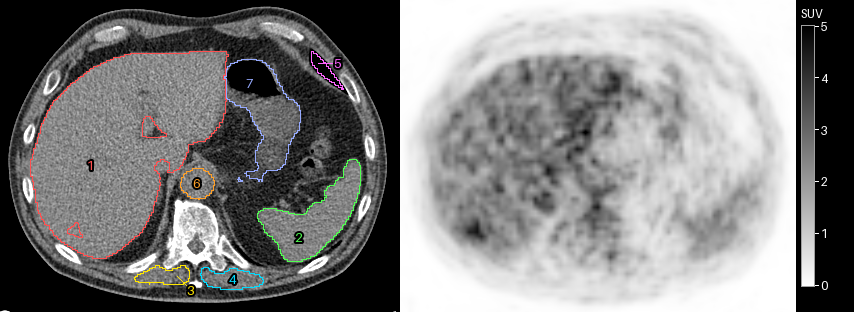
18F-FDG PET/CT, axial view; CT on the left, PET in inverted gray scale on the right.
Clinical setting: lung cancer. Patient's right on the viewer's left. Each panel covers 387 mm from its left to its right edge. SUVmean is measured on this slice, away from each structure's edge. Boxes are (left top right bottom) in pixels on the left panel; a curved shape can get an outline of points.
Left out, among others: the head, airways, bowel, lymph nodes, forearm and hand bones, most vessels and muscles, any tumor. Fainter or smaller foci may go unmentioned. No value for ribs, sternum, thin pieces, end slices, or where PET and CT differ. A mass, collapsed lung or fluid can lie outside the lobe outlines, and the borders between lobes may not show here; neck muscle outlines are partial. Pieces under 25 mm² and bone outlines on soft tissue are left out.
Lower chest and upper abdomen.
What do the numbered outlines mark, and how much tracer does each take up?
1: liver, SUVmean 2.5
2: spleen, SUVmean 1.8
3: right deep back muscles, SUVmean 0.7
4: left deep back muscles, SUVmean 0.8
5: left upper lobe
6: aorta, SUVmean 2.6
7: stomach, SUVmean 1.6; in or next to it: peak SUV 4.4 in this picture
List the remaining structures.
Right adrenal gland: (157 186 162 202)
Inferior vena cava: (155 160 168 172)
Portal and splenic vein: (143 117 153 135)
Vertebrae (parts of two levels): (164 201 226 270) and (190 281 200 287); SUVmean 2.4
Right ribs: (44 73 59 93) and (24 125 34 142) and (23 179 32 202) and (57 245 80 262) and (129 254 155 272)
Left ribs: (340 74 359 102) and (366 137 374 159) and (358 197 370 221) and outline 221,236 245,260 248,267 240,266 222,253 219,246 and (298 257 326 272)
There is increased uptake at (68 223 82 236) (peak SUV 4.6 in this picture).